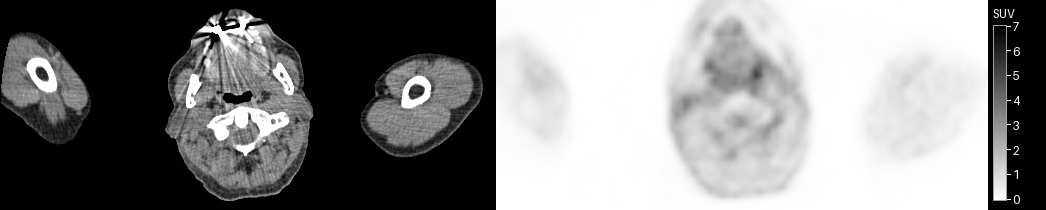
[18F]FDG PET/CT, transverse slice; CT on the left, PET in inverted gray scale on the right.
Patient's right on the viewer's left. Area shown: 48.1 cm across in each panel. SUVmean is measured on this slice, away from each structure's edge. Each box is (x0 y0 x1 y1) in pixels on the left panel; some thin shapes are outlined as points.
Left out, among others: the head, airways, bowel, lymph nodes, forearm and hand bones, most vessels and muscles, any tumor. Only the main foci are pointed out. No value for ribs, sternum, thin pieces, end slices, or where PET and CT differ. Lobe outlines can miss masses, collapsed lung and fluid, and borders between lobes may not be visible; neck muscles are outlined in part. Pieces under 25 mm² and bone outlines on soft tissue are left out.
Level of the upper cervical spine.
The left humerus is at (402 76 430 107), mean SUV 0.7. Right humerus, (27 57 56 91), mean SUV 1.2. The cervical vertebrae (parts of two levels) are at outline 235,108 283,113 288,121 268,133 261,133 251,113 241,109 233,114 231,123 225,125 227,137 220,140 208,125 212,119 and (235 110 247 126) and (237 144 253 155), mean SUV 1.6.
An area of increased uptake lies at the level of the upper neck, near the midline, in front of the spine, covering (208 57 274 94); SUV up to 5.2 here. Focal uptake at the level of the upper neck, far right of the midline, at (184 96 201 111): SUV up to 3.5 here. Focal uptake at the level of the upper neck, over 4 cm in front of the spine, near the midline, at (237 26 243 34): SUV up to 2.9 here. There is a focus of increased uptake at the level of the upper neck, over 4 cm in front of the spine, near the midline (SUV up to 2.9 here), at (236 61 246 69).